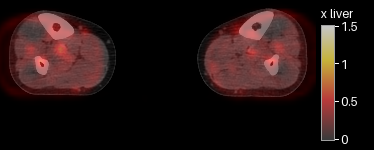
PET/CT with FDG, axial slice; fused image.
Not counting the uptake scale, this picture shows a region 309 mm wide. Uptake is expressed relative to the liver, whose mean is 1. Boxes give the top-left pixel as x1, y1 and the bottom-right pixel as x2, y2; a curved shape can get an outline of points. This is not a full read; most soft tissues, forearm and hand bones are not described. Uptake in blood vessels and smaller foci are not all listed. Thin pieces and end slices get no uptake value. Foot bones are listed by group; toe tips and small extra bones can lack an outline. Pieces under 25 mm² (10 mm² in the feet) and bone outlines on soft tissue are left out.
Lower legs.
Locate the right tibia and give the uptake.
At x1=39 y1=13 x2=73 y2=39; mean uptake 0.3 times the liver's.
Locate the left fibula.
At x1=264 y1=54 x2=278 y2=74.
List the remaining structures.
Right fibula: x1=35 y1=56 x2=48 y2=74
Left tibia: x1=239 y1=11 x2=273 y2=40; mean uptake 0.2 times the liver's